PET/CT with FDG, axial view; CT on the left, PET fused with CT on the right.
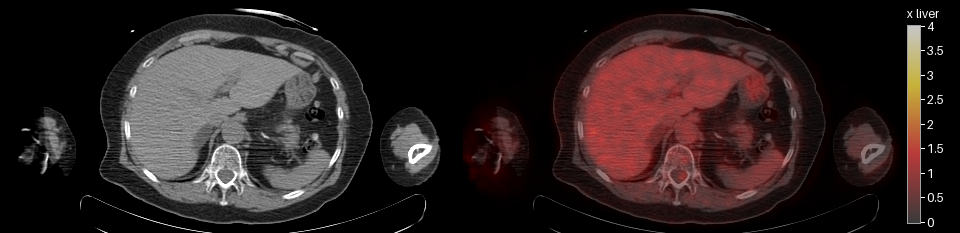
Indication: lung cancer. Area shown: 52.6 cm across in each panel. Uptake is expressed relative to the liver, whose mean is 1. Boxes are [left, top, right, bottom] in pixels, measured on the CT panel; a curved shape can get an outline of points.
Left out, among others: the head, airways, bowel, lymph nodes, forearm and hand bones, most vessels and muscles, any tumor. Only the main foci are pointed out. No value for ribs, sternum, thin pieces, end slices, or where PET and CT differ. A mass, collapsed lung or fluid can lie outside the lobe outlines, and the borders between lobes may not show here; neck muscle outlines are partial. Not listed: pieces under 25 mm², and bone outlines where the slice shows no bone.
Abdomen.
[{"structure": "right adrenal gland", "location": "[195, 131, 205, 148]"}, {"structure": "liver", "location": "[130, 45, 302, 178]", "uptake": "here 1.0 times the whole liver's mean"}, {"structure": "pancreas", "location": "[285, 126, 297, 147]"}, {"structure": "spleen", "location": "[262, 150, 328, 189]", "uptake": "mean uptake 0.7 times the liver's"}, {"structure": "stomach", "location": "[284, 72, 315, 120]", "uptake": "mean uptake 0.8 times the liver's"}, {"structure": "aorta", "location": "[221, 121, 245, 143]", "uptake": "mean uptake 0.9 times the liver's"}, {"structure": "inferior vena cava", "location": "[207, 113, 223, 125]"}, {"structure": "portal and splenic vein", "location": "[220, 79, 232, 91]"}, {"structure": "left deep back muscles", "location": "[228, 189, 276, 209]", "uptake": "mean uptake 0.4 times the liver's"}, {"structure": "right deep back muscles", "location": "[167, 185, 218, 202]", "uptake": "mean uptake 0.5 times the liver's"}, {"structure": "left humerus", "location": "[408, 144, 430, 162]", "uptake": "mean uptake 0.2 times the liver's"}, {"structure": "vertebrae (parts of two levels)", "location": "[206, 145, 243, 194] and [220, 195, 226, 204]", "uptake": "mean uptake 0.7 times the liver's"}, {"structure": "right ribs", "location": "[143, 58, 152, 67] and [130, 86, 135, 97] and [125, 122, 129, 138] and [141, 167, 158, 182] and [192, 169, 208, 182]"}, {"structure": "left ribs", "location": "[330, 78, 338, 89] and [338, 106, 342, 119] and [329, 146, 340, 166] and [243, 173, 248, 180] and [283, 191, 302, 198]"}]